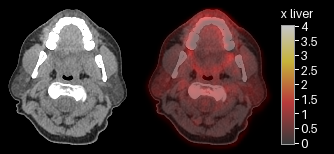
18F-FDG PET/CT, axial view; left: CT; right: fused PET/CT.
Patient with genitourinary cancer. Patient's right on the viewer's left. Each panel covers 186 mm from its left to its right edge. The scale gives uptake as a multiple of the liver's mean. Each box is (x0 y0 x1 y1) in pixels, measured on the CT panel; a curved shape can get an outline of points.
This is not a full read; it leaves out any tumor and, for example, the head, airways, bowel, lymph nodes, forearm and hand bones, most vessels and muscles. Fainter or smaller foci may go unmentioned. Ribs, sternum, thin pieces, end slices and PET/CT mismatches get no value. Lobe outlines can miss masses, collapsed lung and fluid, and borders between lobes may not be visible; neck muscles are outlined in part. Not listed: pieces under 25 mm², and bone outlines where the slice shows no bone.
Level of the upper cervical spine.
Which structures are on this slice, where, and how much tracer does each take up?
Cervical vertebra: (49 83 84 99); mean uptake 0.9 times the liver's